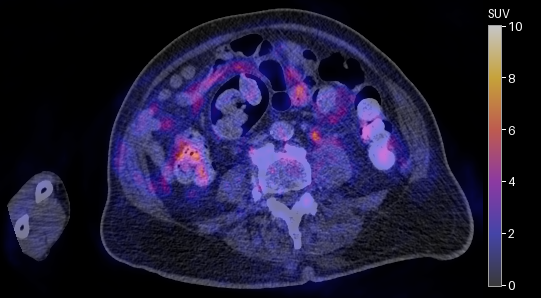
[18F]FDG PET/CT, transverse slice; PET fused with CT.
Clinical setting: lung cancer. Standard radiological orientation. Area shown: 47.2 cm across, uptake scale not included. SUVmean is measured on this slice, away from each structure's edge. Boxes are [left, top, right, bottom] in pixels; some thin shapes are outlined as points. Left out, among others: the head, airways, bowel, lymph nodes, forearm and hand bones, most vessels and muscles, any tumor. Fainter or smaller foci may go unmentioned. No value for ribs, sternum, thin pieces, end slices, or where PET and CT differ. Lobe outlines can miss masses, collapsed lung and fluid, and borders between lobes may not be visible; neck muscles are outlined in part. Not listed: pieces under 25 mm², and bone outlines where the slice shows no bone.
Abdomen.
Aorta [271, 121, 293, 139]: SUVmean 2.4. Left deep back muscles, [303, 206, 360, 256], SUVmean 1.0. The right deep back muscles are at [226, 218, 290, 260], SUVmean 1.0. Left psoas, [318, 141, 350, 186], SUVmean 1.9. The right psoas is at [218, 167, 247, 203], SUVmean 1.6. Vertebrae (parts of two levels) [249, 141, 310, 192] and [303, 193, 316, 212] and outline 301,200 313,212 304,212 300,216 297,223 300,243 295,248 288,223 274,214 274,204 282,204 291,210 and [269, 200, 274, 208]: SUVmean 2.0.
There is increased uptake outside the named organs at [175, 141, 200, 162], [295, 85, 303, 99], [197, 165, 206, 179] and [311, 130, 319, 140] (brightest of these: peak SUV 6.3 in this picture).